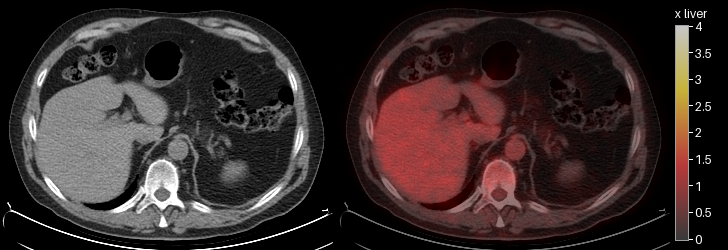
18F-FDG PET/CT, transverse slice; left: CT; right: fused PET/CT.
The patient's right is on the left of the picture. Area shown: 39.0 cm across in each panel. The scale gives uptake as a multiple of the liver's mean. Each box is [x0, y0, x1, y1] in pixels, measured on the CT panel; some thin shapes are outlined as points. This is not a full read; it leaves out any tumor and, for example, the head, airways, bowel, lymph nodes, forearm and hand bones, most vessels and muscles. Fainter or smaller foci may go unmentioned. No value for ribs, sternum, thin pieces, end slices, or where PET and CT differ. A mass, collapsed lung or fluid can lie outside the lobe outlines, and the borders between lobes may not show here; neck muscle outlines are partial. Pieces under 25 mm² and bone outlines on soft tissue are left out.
Lower chest and upper abdomen.
[{"structure": "liver", "location": "[38, 76, 168, 202]", "uptake": "mean uptake on this slice 1.0 times the whole liver's mean"}, {"structure": "right lower lobe", "location": "outline 133,183 134,189 132,193 115,207 91,207 92,205 109,203 117,199"}, {"structure": "spleen", "location": "[223, 162, 245, 180]"}, {"structure": "stomach", "location": "[144, 41, 186, 86]", "uptake": "mean uptake 0.2 times the liver's"}, {"structure": "aorta", "location": "[167, 140, 188, 159]", "uptake": "mean uptake 0.8 times the liver's"}, {"structure": "inferior vena cava", "location": "[135, 126, 154, 143]", "uptake": "mean uptake 0.8 times the liver's"}, {"structure": "portal and splenic vein", "location": "[109, 110, 131, 122] and [223, 137, 231, 147]"}, {"structure": "left deep back muscles", "location": "[167, 209, 219, 229]", "uptake": "mean uptake 0.3 times the liver's"}, {"structure": "right deep back muscles", "location": "[113, 207, 158, 227]", "uptake": "mean uptake 0.4 times the liver's"}, {"structure": "vertebrae (parts of two levels)", "location": "[136, 160, 183, 212] and [160, 217, 166, 226]", "uptake": "mean uptake 1.0 times the liver's"}, {"structure": "right ribs", "location": "[37, 69, 45, 85] and [30, 117, 34, 139] and [44, 177, 64, 199] and [112, 188, 143, 212]"}, {"structure": "left ribs", "location": "[288, 72, 296, 90] and [293, 128, 302, 155] and [250, 186, 280, 209] and [193, 202, 211, 212]"}]